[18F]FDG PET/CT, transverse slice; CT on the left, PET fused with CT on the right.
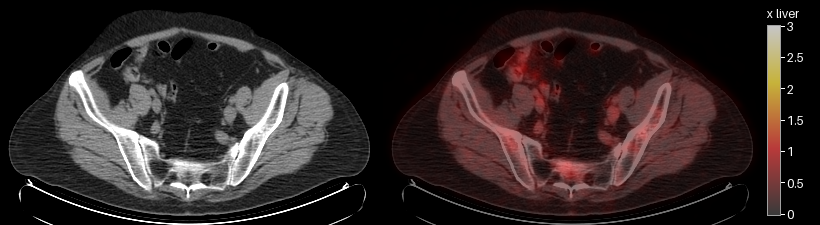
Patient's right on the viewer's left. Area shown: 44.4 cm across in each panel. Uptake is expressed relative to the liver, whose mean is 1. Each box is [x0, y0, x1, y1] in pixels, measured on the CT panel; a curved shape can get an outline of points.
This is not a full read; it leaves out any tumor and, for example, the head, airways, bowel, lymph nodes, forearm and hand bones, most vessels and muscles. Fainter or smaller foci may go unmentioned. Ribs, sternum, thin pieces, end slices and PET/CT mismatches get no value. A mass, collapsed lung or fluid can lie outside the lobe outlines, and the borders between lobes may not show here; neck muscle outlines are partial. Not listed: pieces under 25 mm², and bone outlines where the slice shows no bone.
Pelvic level.
On this slice:
Right iliac artery: [149, 89, 155, 96]
Left iliac vein: [223, 106, 235, 122]
Right iliac vein: [152, 99, 160, 112]
Left deep back muscles: [195, 191, 213, 199]
Right deep back muscles: [159, 185, 183, 198]
Left gluteus maximus: outline 301,149 310,150 308,161 266,179 248,192 237,194 245,182 263,166; mean uptake 0.3 times the liver's
Right gluteus maximus: outline 74,149 81,149 116,167 135,185 136,193 126,192 81,167 71,157; mean uptake 0.3 times the liver's
Left gluteus medius: [262, 87, 328, 160]; mean uptake 0.3 times the liver's
Right gluteus medius: outline 61,96 69,100 75,113 85,124 115,145 121,156 120,163 86,147 70,144 60,137 55,110; mean uptake 0.3 times the liver's
Left gluteus minimus: outline 299,84 306,88 292,122 285,130 271,137 271,133 283,118 291,89; mean uptake 0.3 times the liver's
Right gluteus minimus: outline 70,90 78,96 96,125 88,123 79,115 70,96
Left iliopsoas: [232, 71, 286, 124]; mean uptake 0.3 times the liver's
Right iliopsoas: [91, 86, 149, 128]; mean uptake 0.3 times the liver's
Left ilium: outline 283,83 287,86 287,94 280,122 266,138 247,175 238,184 231,184 231,169 240,152 238,146 241,140 263,117 276,89; mean uptake 0.5 times the liver's
Right ilium: outline 76,71 82,73 98,111 108,121 138,135 137,143 149,179 148,189 134,180 114,135 87,113 79,94 69,84 70,76; mean uptake 0.5 times the liver's
Sacrum: outline 142,137 157,145 158,156 164,161 176,159 217,163 236,145 237,152 230,168 228,183 222,189 190,189 187,197 185,189 171,185 179,178 175,171 170,171 161,184 155,185 139,142; mean uptake 0.3 times the liver's